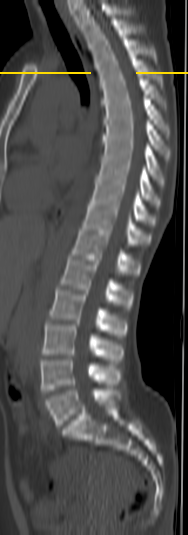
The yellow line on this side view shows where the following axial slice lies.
Level: T4.
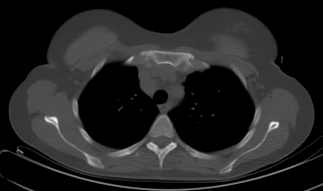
Axial CT, bone window.
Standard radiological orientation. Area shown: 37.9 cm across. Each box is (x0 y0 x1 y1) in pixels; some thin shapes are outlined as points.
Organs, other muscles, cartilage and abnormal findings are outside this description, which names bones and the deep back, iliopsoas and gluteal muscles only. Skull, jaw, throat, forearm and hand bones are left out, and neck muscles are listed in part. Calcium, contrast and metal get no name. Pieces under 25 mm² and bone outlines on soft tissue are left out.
| Structure | Location |
|---|---|
| T4 vertebra | (150 115 173 137) and (147 144 176 167) |
| part of T5 | (147 142 156 146) |
| left 2nd rib | (232 66 246 86) |
| left 3rd rib | (253 107 260 125) |
| left 4th rib | (237 130 253 148) |
| left 5th rib | (175 139 214 158) |
| right 2nd rib | (91 61 103 77) |
| right 3rd rib | (72 99 77 118) |
| right 4th rib | (79 128 92 143) |
| right 5th rib | (110 138 148 156) |
| sternum | (145 50 189 66) |
| left clavicle | (183 65 188 69) |
| right clavicle | (146 60 150 65) |
| left scapula | outline 271,121 278,122 278,126 270,130 257,147 238,157 230,170 220,171 238,157 240,153 242,154 255,147 263,139 |
| right scapula | outline 45,116 55,116 62,135 75,146 98,157 103,166 90,164 79,150 62,138 54,125 45,120 |
| left deep back muscles | (165 151 189 167) |
| right deep back muscles | (133 151 157 167) |